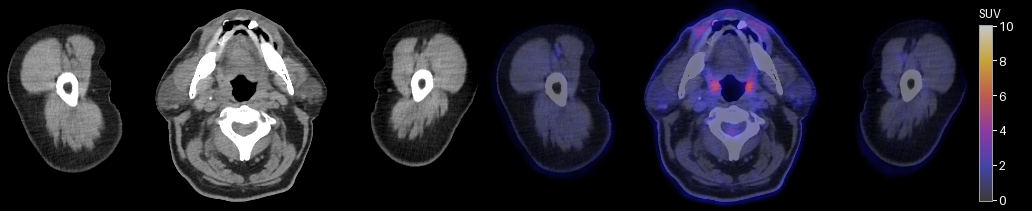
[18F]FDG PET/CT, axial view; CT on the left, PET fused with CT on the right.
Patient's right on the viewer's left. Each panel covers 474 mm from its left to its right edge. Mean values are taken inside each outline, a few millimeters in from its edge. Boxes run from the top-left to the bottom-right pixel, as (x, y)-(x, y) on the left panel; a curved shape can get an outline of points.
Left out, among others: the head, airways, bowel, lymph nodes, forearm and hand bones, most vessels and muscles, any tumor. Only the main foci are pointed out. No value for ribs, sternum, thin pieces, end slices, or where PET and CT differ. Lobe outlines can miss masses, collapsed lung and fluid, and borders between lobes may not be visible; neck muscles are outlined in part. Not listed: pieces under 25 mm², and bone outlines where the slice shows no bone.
Level of the upper cervical spine.
The left humerus is at (412, 69)-(432, 101), SUVmean about 0.2. Right humerus (56, 72)-(77, 105): SUVmean about 0.3. Cervical vertebra, (220, 105)-(274, 160), SUVmean about 0.9.
A focus of increased uptake lies at the level of the upper neck, left of the midline, in front of the spine, at (255, 79)-(264, 92); peak SUV 6.0 in this picture. There is a focus of increased uptake at the level of the upper neck, right of the midline, in front of the spine (peak SUV 5.3 in this picture), at (221, 80)-(231, 92).